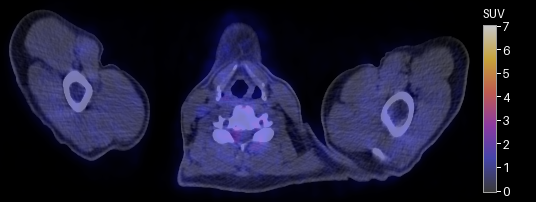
18F-FDG PET/CT, transverse slice; PET fused with CT.
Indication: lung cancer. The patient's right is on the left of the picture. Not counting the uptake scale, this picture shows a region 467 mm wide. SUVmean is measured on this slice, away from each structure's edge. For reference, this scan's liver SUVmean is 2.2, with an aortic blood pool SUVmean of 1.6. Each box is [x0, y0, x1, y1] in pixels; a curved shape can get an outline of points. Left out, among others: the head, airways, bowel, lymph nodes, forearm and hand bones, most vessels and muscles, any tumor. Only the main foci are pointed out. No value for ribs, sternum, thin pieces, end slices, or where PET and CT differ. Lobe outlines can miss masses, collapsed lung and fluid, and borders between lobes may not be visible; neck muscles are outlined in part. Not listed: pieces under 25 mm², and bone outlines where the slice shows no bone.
Middle of the neck.
Structures:
- Left deep back muscles (part): [252, 148, 271, 167]; SUVmean about 0.9
- Right deep back muscles (part): [216, 156, 229, 165]
- Left humerus: [380, 92, 413, 138]; SUVmean about 0.9
- Right humerus: [64, 71, 91, 112]; SUVmean about 0.9
- Left scapula: [372, 148, 388, 161]
- Cervical vertebrae (parts of two levels): [228, 106, 271, 128] and [213, 116, 224, 127] and [255, 128, 272, 141] and [213, 129, 231, 136] and [255, 129, 267, 135] and [215, 136, 232, 142]; SUVmean about 1.2